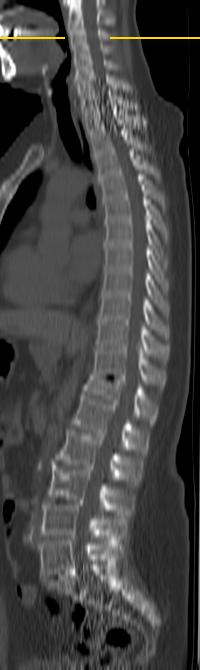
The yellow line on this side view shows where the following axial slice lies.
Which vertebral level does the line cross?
Level: C3.
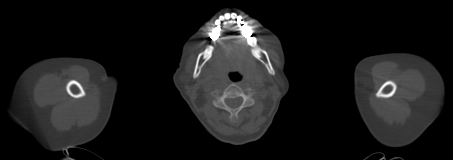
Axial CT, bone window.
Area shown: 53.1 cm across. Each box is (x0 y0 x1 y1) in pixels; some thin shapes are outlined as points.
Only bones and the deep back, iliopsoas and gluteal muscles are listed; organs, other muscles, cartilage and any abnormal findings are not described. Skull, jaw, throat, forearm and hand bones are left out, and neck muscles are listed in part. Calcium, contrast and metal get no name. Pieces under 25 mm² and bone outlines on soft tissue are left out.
The C3 vertebra is at (212 84 254 120). Left humerus at (376 80 397 97). Right humerus at (65 80 84 98).